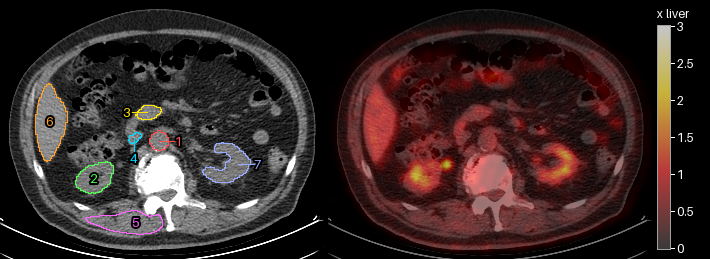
FDG PET/CT, axial slice; left: CT; right: fused PET/CT.
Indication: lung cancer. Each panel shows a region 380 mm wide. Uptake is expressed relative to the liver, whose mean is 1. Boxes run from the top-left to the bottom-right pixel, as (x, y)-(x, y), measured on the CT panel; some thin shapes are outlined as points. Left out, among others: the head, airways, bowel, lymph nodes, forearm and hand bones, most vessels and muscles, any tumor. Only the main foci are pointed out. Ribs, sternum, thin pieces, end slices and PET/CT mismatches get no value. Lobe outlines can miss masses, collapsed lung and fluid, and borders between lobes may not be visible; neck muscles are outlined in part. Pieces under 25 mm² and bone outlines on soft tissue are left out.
The slice passes through the abdomen.
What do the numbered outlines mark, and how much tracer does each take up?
1: aorta, mean uptake 0.7 times the liver's
2: right kidney, mean uptake 1.4 times the liver's
3: pancreas, mean uptake 0.7 times the liver's
4: inferior vena cava
5: right deep back muscles, mean uptake 0.5 times the liver's
6: liver, mean uptake on this slice 1.0 times the whole liver's mean
7: left kidney, mean uptake 1.4 times the liver's
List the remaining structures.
Left deep back muscles: (173, 209)-(234, 232); mean uptake 0.4 times the liver's
Right psoas: (129, 180)-(132, 190)
Vertebrae (parts of two levels): outline (158, 157) (173, 159) (183, 177) (184, 192) (190, 199) (204, 205) (172, 204) (169, 211) (173, 227) (171, 230) (167, 230) (164, 208) (160, 205) (154, 212) (151, 209) (154, 198) (169, 202) (178, 192) (173, 188) (147, 192) (139, 184) (142, 168) and (145, 197)-(153, 212); mean uptake 0.7 times the liver's
Right ribs: (34, 162)-(42, 177) and (75, 203)-(88, 209)
Left ribs: (287, 157)-(294, 173) and (237, 200)-(257, 208)
On PET there is increased uptake at (86, 172)-(90, 178) and (115, 162)-(120, 166), in or next to the right kidney (highest among them: peak uptake 2.3 times the liver's mean).